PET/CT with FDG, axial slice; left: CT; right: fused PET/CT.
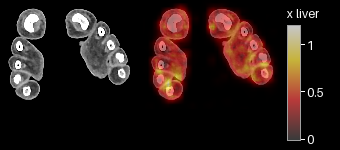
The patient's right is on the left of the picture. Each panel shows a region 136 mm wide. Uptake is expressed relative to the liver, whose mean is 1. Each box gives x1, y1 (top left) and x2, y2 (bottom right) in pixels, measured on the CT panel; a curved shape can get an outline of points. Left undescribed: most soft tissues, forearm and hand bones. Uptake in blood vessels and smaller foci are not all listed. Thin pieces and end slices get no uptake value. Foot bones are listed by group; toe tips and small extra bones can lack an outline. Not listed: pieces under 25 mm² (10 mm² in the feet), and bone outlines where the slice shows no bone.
Ankle or foot level.
On this slice:
- Left toe bones: x1=72 y1=14 x2=88 y2=28 and x1=98 y1=26 x2=103 y2=36 and x1=108 y1=42 x2=114 y2=50 and x1=117 y1=54 x2=123 y2=60
- Right toe bones: x1=25 y1=14 x2=37 y2=31 and x1=15 y1=42 x2=22 y2=50 and x1=15 y1=60 x2=21 y2=68 and x1=14 y1=74 x2=19 y2=82 and x1=23 y1=88 x2=28 y2=94